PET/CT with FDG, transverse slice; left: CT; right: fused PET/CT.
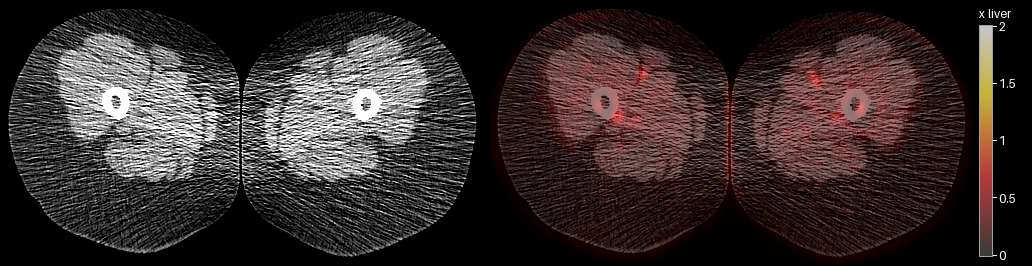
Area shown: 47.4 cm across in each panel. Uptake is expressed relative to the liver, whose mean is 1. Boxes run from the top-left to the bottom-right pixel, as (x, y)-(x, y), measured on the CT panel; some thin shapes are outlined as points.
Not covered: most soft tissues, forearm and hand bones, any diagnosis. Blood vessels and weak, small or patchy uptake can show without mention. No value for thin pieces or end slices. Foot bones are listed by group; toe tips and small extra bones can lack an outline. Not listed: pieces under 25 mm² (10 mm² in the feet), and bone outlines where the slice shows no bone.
The slice passes through the thighs.
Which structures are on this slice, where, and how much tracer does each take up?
| Structure | Location | Uptake |
|---|---|---|
| left femur | (352, 88)-(380, 121) | about 0.3 x liver |
| right femur | (101, 86)-(129, 119) | about 0.2 x liver |